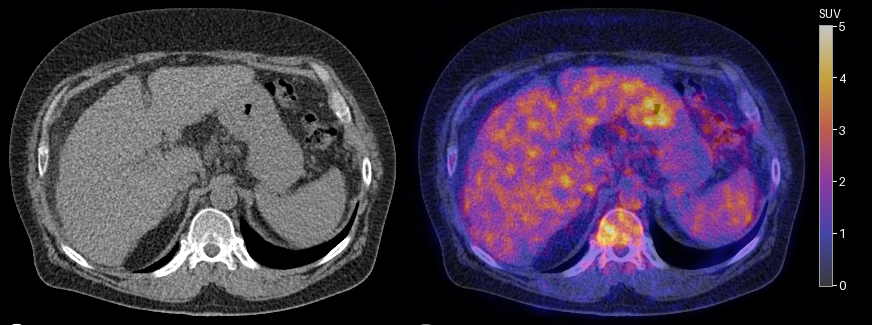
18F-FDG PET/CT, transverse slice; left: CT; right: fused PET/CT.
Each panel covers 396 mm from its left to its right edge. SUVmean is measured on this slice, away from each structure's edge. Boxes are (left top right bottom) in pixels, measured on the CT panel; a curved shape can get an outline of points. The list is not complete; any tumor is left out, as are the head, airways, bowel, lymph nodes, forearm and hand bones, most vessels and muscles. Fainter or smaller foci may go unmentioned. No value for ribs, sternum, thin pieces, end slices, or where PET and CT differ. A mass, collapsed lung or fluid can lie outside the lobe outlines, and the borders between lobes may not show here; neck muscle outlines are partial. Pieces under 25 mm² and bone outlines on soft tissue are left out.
Level of the lung bases and upper abdomen.
On this slice:
- Right adrenal gland: (164 192 185 215)
- Liver: (55 66 254 265); SUVmean about 2.4
- Left lower lobe: outline 352,219 347,234 330,251 311,262 290,268 266,265 252,257 241,232 243,221 269,246 288,252 305,252 333,241; SUVmean about 0.2, well below the liver
- Right lower lobe: (144 249 174 271)
- Spleen: (255 169 347 246); SUVmean about 2.1, similar to the liver
- Stomach: (217 84 304 189); SUVmean about 2.2; in or next to it: peak SUV 4.8 in this picture
- Aorta: (211 184 237 208); SUVmean about 2.0, below the liver
- Inferior vena cava: (177 173 196 189)
- Portal and splenic vein: (146 149 162 162)
- Left deep back muscles: (215 266 290 295); SUVmean about 0.8
- Right deep back muscles: (137 264 207 297); SUVmean about 0.9
- Vertebra: (188 209 236 269); SUVmean about 3.2
- Right ribs: (38 147 48 174) and outline 184,240 190,252 181,263 167,274 152,274 179,254 and (61 244 88 266)
- Left ribs: (342 109 350 117) and (363 158 370 183) and (321 236 350 262) and (233 239 259 268)